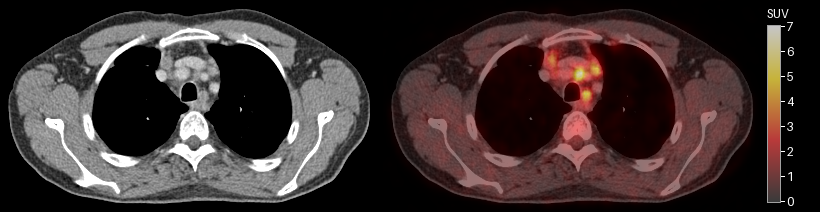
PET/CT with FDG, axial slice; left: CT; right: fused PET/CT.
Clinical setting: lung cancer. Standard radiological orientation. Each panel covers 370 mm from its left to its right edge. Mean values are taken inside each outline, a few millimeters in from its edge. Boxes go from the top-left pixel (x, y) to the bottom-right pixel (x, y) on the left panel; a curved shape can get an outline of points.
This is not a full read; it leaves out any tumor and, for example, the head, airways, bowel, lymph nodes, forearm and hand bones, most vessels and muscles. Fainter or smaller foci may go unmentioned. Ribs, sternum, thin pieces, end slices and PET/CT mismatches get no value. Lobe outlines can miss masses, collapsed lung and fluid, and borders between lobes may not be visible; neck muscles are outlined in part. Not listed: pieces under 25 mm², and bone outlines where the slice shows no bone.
Thoracic level.
Outlined structures:
- Upper lobe of the left lung: (206, 46) to (291, 157); mean SUV 0.4
- Upper lobe of the right lung: (93, 47) to (186, 154); mean SUV 0.4
- Left paraspinal muscles: (199, 156) to (229, 180); mean SUV 0.8
- Right paraspinal muscles: (156, 156) to (191, 180); mean SUV 0.7
- Left scapula: outline (328, 111) (332, 112) (332, 117) (322, 127) (316, 150) (299, 171) (296, 186) (287, 192) (279, 193) (294, 177) (315, 146) (319, 137) (318, 116)
- Right scapula: outline (48, 118) (62, 121) (64, 143) (78, 161) (99, 179) (115, 183) (118, 191) (105, 184) (81, 185) (77, 182) (82, 176) (81, 169) (63, 146) (59, 132) (47, 125) (45, 121)
- Sternum: (161, 28) to (217, 45)
- Vertebra: (180, 112) to (207, 139) and outline (179, 144) (186, 146) (191, 152) (198, 151) (203, 146) (210, 146) (213, 150) (200, 157) (194, 168) (186, 157) (168, 151); mean SUV 1.9
- Right ribs: (96, 39) to (137, 81) and (84, 115) to (94, 138) and (102, 153) to (137, 165)
- Left ribs: (242, 35) to (285, 77) and (287, 122) to (297, 143) and (249, 159) to (278, 171)
There is a focus of increased uptake in the chest, near the midline, next to the upper lobe of the left lung (SUV up to 6.5 here), at (188, 62) to (217, 82). Focal uptake in the chest, near the midline, at (198, 89) to (208, 102): SUV up to 5.4 here. Focal uptake in the chest, right of the midline, at (165, 53) to (172, 65): SUV up to 3.8 here.